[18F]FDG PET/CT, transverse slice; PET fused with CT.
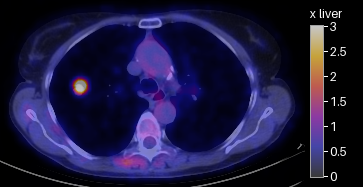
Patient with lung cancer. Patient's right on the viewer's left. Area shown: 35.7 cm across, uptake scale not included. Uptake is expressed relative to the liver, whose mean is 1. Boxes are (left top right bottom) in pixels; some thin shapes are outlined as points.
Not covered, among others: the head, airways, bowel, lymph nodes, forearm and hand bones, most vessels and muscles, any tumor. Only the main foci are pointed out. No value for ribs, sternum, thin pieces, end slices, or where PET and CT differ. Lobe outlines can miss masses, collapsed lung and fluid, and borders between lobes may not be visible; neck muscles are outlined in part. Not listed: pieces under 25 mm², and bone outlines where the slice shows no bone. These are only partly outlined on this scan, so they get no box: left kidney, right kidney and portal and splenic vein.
Thoracic level.
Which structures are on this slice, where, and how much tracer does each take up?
Left lower lobe (165 108 244 150): mean uptake 0.2 times the liver's. Right lower lobe: (78 138 130 154). Left upper lobe, (154 23 249 109), mean uptake 0.2 times the liver's. Right upper lobe (50 26 147 144): mean uptake 0.2 times the liver's. Aorta, (136 41 170 77) and (154 101 176 123), mean uptake 0.7 times the liver's. Left deep back muscles, (154 155 180 168), mean uptake 0.7 times the liver's. The right deep back muscles are at (119 156 146 170). Left scapula at (225 107 272 152). Right scapula: (27 110 72 153). Sternum: (139 18 161 28). Vertebrae (parts of two levels): (142 114 155 121) and outline 141,117 149,128 153,125 152,120 156,122 160,141 174,149 175,155 162,152 150,159 142,154 124,157 125,151 139,142 136,127. Right ribs at (67 33 88 51) and (45 73 51 88) and (48 104 56 123) and (68 141 95 159). Left ribs at (214 33 236 54) and (246 70 253 80) and (249 92 255 109) and (221 123 242 149) and (162 131 166 139).
There is a focus of increased uptake in the right lung field, in or next to the right upper lobe (peak over 3 x liver, where the scale ends), at (72 78 87 94). A focus of increased uptake lies in the right deep back muscles, at (123 159 131 164); peak uptake 1.6 times the liver's mean.